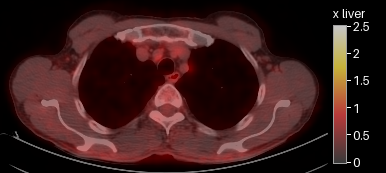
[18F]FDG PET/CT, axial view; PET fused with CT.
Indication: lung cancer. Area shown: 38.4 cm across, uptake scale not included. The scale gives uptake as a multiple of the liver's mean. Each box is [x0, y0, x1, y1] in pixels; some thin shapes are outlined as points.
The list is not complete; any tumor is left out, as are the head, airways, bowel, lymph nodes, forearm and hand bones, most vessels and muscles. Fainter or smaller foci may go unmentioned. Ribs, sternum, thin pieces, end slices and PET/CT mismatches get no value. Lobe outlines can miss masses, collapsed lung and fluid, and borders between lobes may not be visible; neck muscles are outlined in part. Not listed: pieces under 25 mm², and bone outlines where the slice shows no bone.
Thoracic level.
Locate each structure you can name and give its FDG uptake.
The left lower lobe is at [201, 117, 240, 129]. The left upper lobe is at [176, 40, 257, 118], mean uptake 0.2 times the liver's. Right upper lobe, [79, 37, 163, 127], mean uptake 0.2 times the liver's. The left deep back muscles are at [172, 124, 194, 144], mean uptake 0.4 times the liver's. Right deep back muscles [136, 122, 162, 143]: mean uptake 0.4 times the liver's. Left scapula: outline 280,100 287,100 289,104 276,109 273,121 266,130 243,142 245,150 225,148 218,153 222,144 238,141 263,130 271,121 275,105. Right scapula at outline 51,99 57,101 60,116 68,126 88,136 105,138 111,141 116,149 113,150 103,143 93,143 85,150 78,149 83,142 82,138 62,123 54,106 42,104 43,100. Sternum at [139, 24, 191, 42]. Vertebra, [155, 84, 181, 107] and outline 152,112 155,114 159,113 167,118 179,113 183,118 173,123 167,133 161,123 150,117 149,115, mean uptake 0.7 times the liver's. The right ribs are at [115, 31, 127, 39] and [72, 58, 85, 83] and [76, 100, 84, 116] and [90, 121, 108, 133]. The left ribs are at [203, 35, 213, 45] and [242, 49, 257, 68] and [257, 85, 264, 104] and [236, 115, 251, 130] and [198, 125, 214, 134].